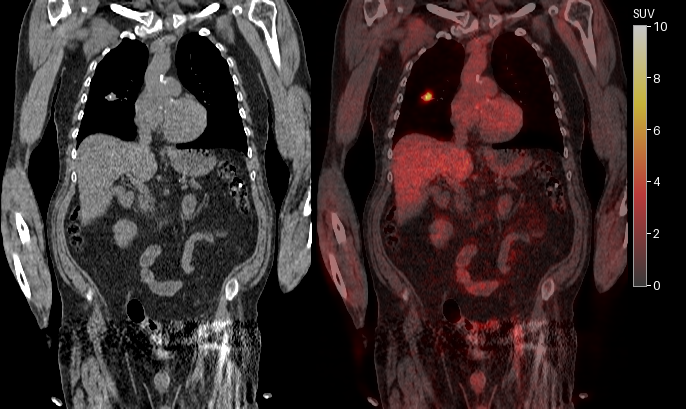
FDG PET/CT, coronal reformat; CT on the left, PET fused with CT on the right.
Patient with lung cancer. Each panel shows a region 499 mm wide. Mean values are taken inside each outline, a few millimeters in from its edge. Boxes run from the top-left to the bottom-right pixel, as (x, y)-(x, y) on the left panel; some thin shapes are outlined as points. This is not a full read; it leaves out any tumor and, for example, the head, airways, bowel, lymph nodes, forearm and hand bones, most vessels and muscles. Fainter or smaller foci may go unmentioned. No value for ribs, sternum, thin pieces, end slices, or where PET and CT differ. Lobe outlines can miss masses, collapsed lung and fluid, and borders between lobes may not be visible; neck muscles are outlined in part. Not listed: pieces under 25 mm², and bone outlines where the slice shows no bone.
The plane lies in the middle of the trunk.
Gallbladder at (115, 186)-(123, 194). The right kidney is at (112, 218)-(135, 247). Liver (77, 133)-(156, 224): mean SUV 2.6. Lower lobe of the left lung (177, 111)-(246, 153): mean SUV 0.1. Lower lobe of the right lung (77, 98)-(135, 145): mean SUV 0.4. Middle lobe of the right lung (110, 88)-(138, 121) and (89, 88)-(108, 98): mean SUV 0.4. Upper lobe of the left lung, (176, 34)-(237, 128), mean SUV 0.5. Upper lobe of the right lung (90, 38)-(146, 93): mean SUV 0.5. Pancreas, (138, 193)-(154, 211) and (190, 180)-(201, 188), mean SUV 1.0. Stomach with its contents (168, 150)-(215, 175): mean SUV 1.3. Heart muscle outline (185, 96) (203, 103) (208, 114) (208, 127) (196, 140) (191, 142) (172, 142) (165, 136) (163, 128) (165, 116) (168, 132) (175, 137) (193, 135) (202, 127) (202, 122) (204, 121) (200, 109) (195, 104) (191, 102) (181, 102) (179, 104) (174, 100): mean SUV 1.3. The right atrium is at (134, 92)-(161, 130), mean SUV 1.9. The left ventricle is at (164, 101)-(203, 136), mean SUV 2.4. The aorta is at (144, 54)-(170, 104), mean SUV 2.0. Left external iliac or femoral artery at (200, 323)-(206, 337). IVC (138, 129)-(151, 149): mean SUV 1.4. Portal or splenic vein outline (126, 171) (140, 180) (148, 189) (147, 192) (141, 192) (138, 188) (136, 188) (127, 177) and (181, 184)-(187, 188): mean SUV 1.5. The pulmonary artery is at (163, 77)-(180, 95), mean SUV 1.9. Left iliopsoas muscle, (214, 287)-(225, 320), mean SUV 0.6. Right iliopsoas muscle at (98, 321)-(102, 331). The left iliac bone is at (226, 278)-(237, 299), mean SUV 1.1. Right iliac bone: (86, 289)-(92, 299). Left clavicle at (199, 4)-(218, 16) and (173, 15)-(184, 27). Right clavicle (111, 4)-(152, 25): mean SUV 1.0. Left humerus, (248, 0)-(279, 67), mean SUV 0.7. Right humerus, (48, 0)-(70, 25), mean SUV 0.7. Left scapula at (233, 6)-(240, 14). The sternum is at (146, 19)-(161, 33). The right ribs are at (120, 32)-(134, 38) and (102, 49)-(109, 55) and (90, 62)-(95, 68) and (84, 77)-(90, 85) and (82, 94)-(85, 102) and (77, 111)-(82, 119) and (72, 129)-(78, 138) and (71, 148)-(75, 157) and (71, 171)-(75, 181). Left ribs: (199, 28)-(209, 35) and (216, 43)-(222, 50) and (227, 58)-(231, 65) and (232, 75)-(237, 83) and (237, 92)-(241, 100) and (239, 109)-(245, 117) and (244, 128)-(248, 136) and (247, 148)-(250, 157) and (250, 171)-(254, 179).
There is a focus of increased uptake in the right lung field, in or next to the middle lobe of the right lung (SUV up to 7.6 here), at (107, 92)-(115, 100).